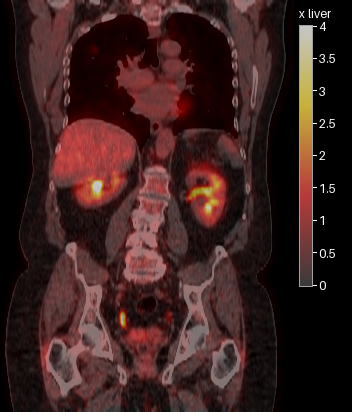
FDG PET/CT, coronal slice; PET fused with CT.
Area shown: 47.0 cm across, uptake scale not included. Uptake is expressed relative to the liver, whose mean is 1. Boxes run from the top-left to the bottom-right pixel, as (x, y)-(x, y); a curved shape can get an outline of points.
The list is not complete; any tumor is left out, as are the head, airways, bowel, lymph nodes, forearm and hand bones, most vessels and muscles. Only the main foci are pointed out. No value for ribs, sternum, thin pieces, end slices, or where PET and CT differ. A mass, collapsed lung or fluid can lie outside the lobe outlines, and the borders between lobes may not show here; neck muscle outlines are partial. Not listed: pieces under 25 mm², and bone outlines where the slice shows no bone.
The plane lies in the middle of the trunk.
[{"structure": "left kidney", "location": "(186, 169)-(225, 227)", "uptake": "mean uptake 1.7 times the liver's"}, {"structure": "right kidney", "location": "(76, 178)-(126, 208)", "uptake": "mean uptake 1.8 times the liver's"}, {"structure": "liver", "location": "(54, 119)-(135, 186)", "uptake": "here 1.1 times the whole liver's mean"}, {"structure": "left lower lobe", "location": "(173, 112)-(236, 136)", "uptake": "mean uptake 0.3 times the liver's"}, {"structure": "right lower lobe", "location": "outline (127, 97) (133, 100) (128, 111) (133, 112) (134, 115) (142, 115) (142, 118) (148, 122) (148, 133) (140, 149) (137, 137) (130, 130) (121, 127) (120, 124) (114, 124) (113, 121) (104, 121) (103, 118) (77, 118) (76, 121) (68, 121) (69, 109) (72, 106) (82, 106) (83, 103) (125, 103)", "uptake": "mean uptake 0.4 times the liver's"}, {"structure": "right middle lobe", "location": "(69, 78)-(126, 108)", "uptake": "mean uptake 0.3 times the liver's"}, {"structure": "left upper lobe", "location": "(167, 12)-(233, 124)", "uptake": "mean uptake 0.2 times the liver's"}, {"structure": "right upper lobe", "location": "(71, 16)-(146, 83)", "uptake": "mean uptake 0.3 times the liver's"}, {"structure": "spleen", "location": "(216, 134)-(243, 168) and (183, 128)-(203, 139)", "uptake": "mean uptake 0.5 times the liver's"}, {"structure": "left atrium", "location": "(136, 84)-(172, 118)", "uptake": "mean uptake 0.7 times the liver's"}, {"structure": "aorta", "location": "(156, 128)-(173, 158) and (160, 41)-(180, 55)", "uptake": "mean uptake 0.7 times the liver's"}, {"structure": "portal and splenic vein", "location": "(213, 162)-(218, 164)"}, {"structure": "pulmonary artery", "location": "(120, 69)-(153, 86) and (164, 59)-(180, 74)", "uptake": "mean uptake 0.8 times the liver's"}, {"structure": "left gluteus medius", "location": "(213, 259)-(239, 336)", "uptake": "mean uptake 0.3 times the liver's"}, {"structure": "right gluteus medius", "location": "(42, 253)-(73, 342)", "uptake": "mean uptake 0.4 times the liver's"}, {"structure": "left gluteus minimus", "location": "(202, 290)-(220, 336)"}, {"structure": "right gluteus minimus", "location": "outline (78, 290) (83, 293) (84, 305) (77, 330) (71, 336) (63, 336) (61, 339) (62, 334) (65, 334) (72, 324) (76, 300) (78, 299)"}, {"structure": "left psoas", "location": "(166, 200)-(185, 255)", "uptake": "mean uptake 0.3 times the liver's"}, {"structure": "left iliacus", "location": "(184, 262)-(210, 283)", "uptake": "mean uptake 0.3 times the liver's"}, {"structure": "right psoas", "location": "(107, 190)-(135, 255)", "uptake": "mean uptake 0.4 times the liver's"}, {"structure": "right iliopsoas", "location": "(79, 253)-(104, 283)", "uptake": "mean uptake 0.4 times the liver's"}, {"structure": "left ilium, acetabulum and ischium", "location": "outline (216, 247) (223, 247) (226, 255) (221, 259) (220, 264) (215, 265) (213, 280) (204, 287) (200, 297) (202, 311) (207, 321) (207, 333) (205, 336) (197, 337) (194, 343) (194, 352) (191, 355) (187, 355) (186, 358) (174, 365) (170, 383) (162, 383) (164, 368) (167, 365) (174, 364) (178, 343) (189, 314) (189, 306) (184, 299) (185, 284) (187, 287) (199, 287) (200, 284) (203, 284) (204, 281) (211, 277) (214, 259) (216, 258)", "uptake": "mean uptake 0.3 times the liver's"}, {"structure": "right ilium and acetabulum", "location": "outline (67, 243) (75, 243) (79, 271) (82, 272) (89, 286) (100, 287) (101, 296) (98, 303) (98, 314) (109, 340) (112, 358) (96, 355) (94, 352) (97, 345) (96, 337) (92, 333) (80, 333) (80, 321) (86, 305) (86, 290) (76, 277) (74, 262) (67, 255)", "uptake": "mean uptake 0.5 times the liver's"}, {"structure": "right inferior pubic (ischiopubic) ramus and ischium", "location": "(118, 365)-(126, 383)"}, {"structure": "sacrum", "location": "(126, 272)-(161, 283)", "uptake": "mean uptake 0.7 times the liver's"}, {"structure": "right clavicle", "location": "(93, 0)-(98, 2)"}, {"structure": "left femur", "location": "(211, 340)-(239, 386) and (189, 331)-(207, 349)", "uptake": "mean uptake 0.1 times the liver's"}, {"structure": "right femur", "location": "(46, 328)-(98, 395)", "uptake": "mean uptake 0.2 times the liver's"}, {"structure": "left humerus", "location": "(233, 0)-(254, 5)"}, {"structure": "right humerus", "location": "(48, 0)-(68, 8)"}, {"structure": "left scapula", "location": "(251, 66)-(257, 105) and (236, 6)-(248, 11)"}, {"structure": "vertebrae (parts of 8 levels)", "location": "(132, 0)-(139, 2) and (141, 6)-(160, 24) and (149, 165)-(164, 171) and (140, 175)-(169, 199) and (135, 197)-(166, 221) and (132, 215)-(159, 236) and (126, 234)-(156, 252) and (126, 253)-(164, 271)", "uptake": "mean uptake 0.8 times the liver's"}, {"structure": "right ribs", "location": "(102, 16)-(114, 21) and (78, 28)-(88, 36) and (66, 47)-(71, 52) and (64, 59)-(68, 65) and (64, 69)-(68, 74) and (64, 81)-(68, 90) and (64, 94)-(68, 105) and (63, 119)-(66, 127) and (56, 144)-(60, 152) and (50, 181)-(52, 189)"}, {"structure": "left ribs", "location": "(165, 3)-(191, 11) and (211, 19)-(218, 27) and (227, 37)-(232, 46) and (232, 50)-(236, 58) and (232, 62)-(237, 71) and (233, 78)-(237, 86) and (233, 97)-(237, 108) and (234, 119)-(237, 130) and (241, 150)-(245, 158) and (246, 184)-(249, 193)"}]
Increased uptake in or close to the left kidney lies at (189, 175)-(220, 214); peak above 4 times the liver's mean, the top of the scale. Increased uptake in or close to the right kidney lies at (89, 178)-(103, 199) and (114, 178)-(117, 183); brightest of these: peak above 4 times the liver's mean, the top of the scale.
There is increased uptake at (120, 312)-(125, 327) (peak uptake 3.8 times the liver's mean).